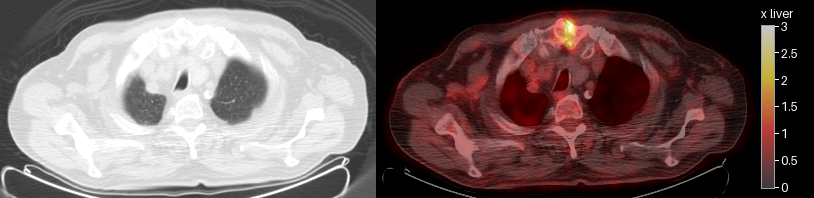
FDG PET/CT, axial slice (lung window); left: CT; right: fused PET/CT.
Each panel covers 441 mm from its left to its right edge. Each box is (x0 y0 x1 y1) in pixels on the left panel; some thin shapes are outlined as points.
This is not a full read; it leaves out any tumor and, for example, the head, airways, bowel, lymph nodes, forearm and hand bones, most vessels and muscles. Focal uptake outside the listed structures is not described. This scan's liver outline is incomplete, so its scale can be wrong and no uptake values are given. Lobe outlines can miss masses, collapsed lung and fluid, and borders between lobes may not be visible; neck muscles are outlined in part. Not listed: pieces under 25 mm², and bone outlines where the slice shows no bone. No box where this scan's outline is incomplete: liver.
Lower neck and top of the chest.
Labeled structures:
- Left upper lobe: (210 59 266 124)
- Right upper lobe: (123 74 165 126)
- Left thyroid lobe: (183 56 208 85)
- Right thyroid lobe: (158 57 182 79)
- Left deep back muscles: (197 132 222 157)
- Right deep back muscles: (159 134 186 158)
- Left clavicle: (201 41 215 58)
- Right clavicle: (156 44 168 56)
- Left scapula: outline 317,107 323,110 323,118 310,120 306,124 303,137 294,141 288,149 252,144 257,142 277,146 285,143 297,135 307,111 and (287 155 297 165)
- Right scapula: outline 67,113 73,116 89,138 134,140 141,144 142,149 127,145 119,146 121,149 109,149 117,148 111,146 103,149 106,151 95,150 91,154 91,163 99,174 91,175 88,173 87,161 75,147 74,138 68,133 59,134 55,129 58,119
- Sternum: (154 21 209 47)
- Vertebrae (parts of two levels): (175 96 202 121) and (197 125 204 130) and outline 170,126 179,127 187,133 201,131 192,141 195,151 194,157 191,155 191,148 187,140 181,134 172,129 164,130
- Right ribs: (117 44 143 84) and (115 117 149 134)
- Left ribs: (223 33 246 57) and (261 59 277 80)